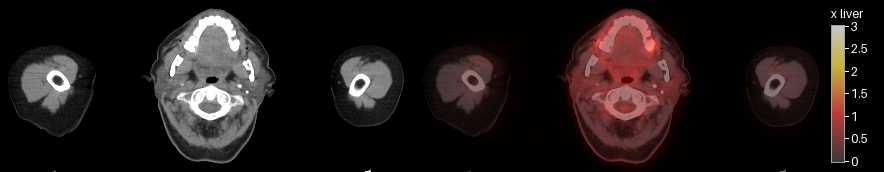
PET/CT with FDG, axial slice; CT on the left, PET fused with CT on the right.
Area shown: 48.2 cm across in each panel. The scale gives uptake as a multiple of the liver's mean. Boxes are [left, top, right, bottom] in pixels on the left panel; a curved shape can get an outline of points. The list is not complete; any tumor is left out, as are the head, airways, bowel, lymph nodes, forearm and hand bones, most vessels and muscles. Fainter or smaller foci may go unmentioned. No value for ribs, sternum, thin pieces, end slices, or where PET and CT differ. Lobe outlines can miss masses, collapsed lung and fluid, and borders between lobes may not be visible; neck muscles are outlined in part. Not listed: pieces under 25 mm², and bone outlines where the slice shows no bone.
Level of the upper cervical spine.
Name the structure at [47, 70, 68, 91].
Right humerus, mean uptake 0.3 times the liver's.
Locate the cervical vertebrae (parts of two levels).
Outline 202,88 208,88 196,106 206,114 214,114 222,108 217,93 212,88 230,96 239,96 242,103 232,105 216,118 206,119 197,114 187,101 177,98 184,93 184,98 188,101 195,90 and [206, 89, 214, 99].
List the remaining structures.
Left humerus: [350, 74, 369, 95]; mean uptake 0.1 times the liver's